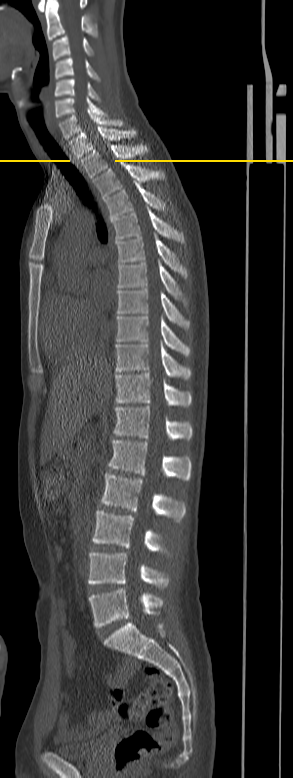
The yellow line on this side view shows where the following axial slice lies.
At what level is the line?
The line crosses the T2 vertebral body.
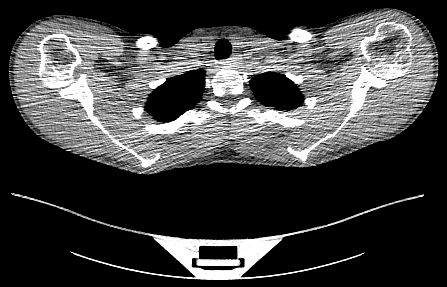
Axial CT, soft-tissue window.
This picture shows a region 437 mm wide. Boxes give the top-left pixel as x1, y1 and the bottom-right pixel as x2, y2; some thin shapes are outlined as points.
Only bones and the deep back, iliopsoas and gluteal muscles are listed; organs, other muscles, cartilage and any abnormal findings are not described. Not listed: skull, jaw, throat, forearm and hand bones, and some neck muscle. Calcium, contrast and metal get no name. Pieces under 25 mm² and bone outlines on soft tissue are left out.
| Structure | Location |
|---|---|
| T2 vertebra | x1=212 y1=70 x2=243 y2=95 and x1=208 y1=101 x2=222 y2=111 and x1=236 y1=99 x2=249 y2=110 |
| part of T3 | x1=248 y1=110 x2=263 y2=123 and x1=194 y1=111 x2=207 y2=123 and x1=239 y1=99 x2=246 y2=104 |
| left 1st rib | x1=286 y1=73 x2=302 y2=82 |
| left 2nd rib | x1=306 y1=98 x2=314 y2=106 |
| left 3rd rib | x1=262 y1=111 x2=301 y2=126 |
| right 1st rib | x1=150 y1=79 x2=164 y2=87 |
| right 2nd rib | x1=133 y1=108 x2=140 y2=116 |
| right 3rd rib | outline 192,110 196,111 192,120 182,123 170,132 151,132 147,129 148,126 168,125 |
| left clavicle | x1=290 y1=29 x2=311 y2=42 |
| right clavicle | x1=136 y1=37 x2=156 y2=49 |
| left humerus | x1=361 y1=23 x2=411 y2=80 |
| right humerus | x1=38 y1=33 x2=81 y2=88 |
| left scapula | outline 363,65 386,83 380,88 370,87 361,107 342,125 349,112 352,83 and x1=291 y1=134 x2=332 y2=160 |
| right scapula | outline 81,74 85,75 94,97 94,113 106,133 91,121 78,100 60,95 60,89 and x1=116 y1=141 x2=157 y2=166 |
| left deep back muscles | x1=234 y1=114 x2=261 y2=144 |
| right deep back muscles | x1=194 y1=114 x2=224 y2=144 |